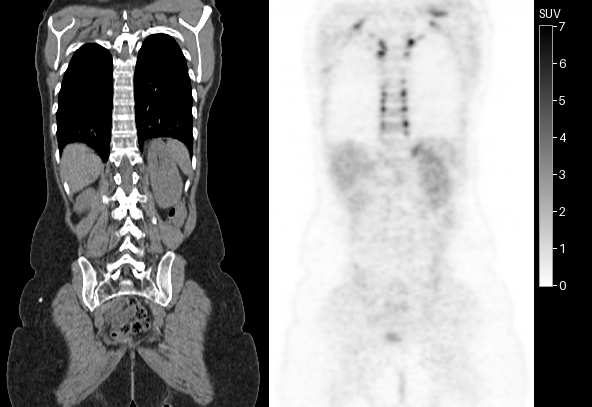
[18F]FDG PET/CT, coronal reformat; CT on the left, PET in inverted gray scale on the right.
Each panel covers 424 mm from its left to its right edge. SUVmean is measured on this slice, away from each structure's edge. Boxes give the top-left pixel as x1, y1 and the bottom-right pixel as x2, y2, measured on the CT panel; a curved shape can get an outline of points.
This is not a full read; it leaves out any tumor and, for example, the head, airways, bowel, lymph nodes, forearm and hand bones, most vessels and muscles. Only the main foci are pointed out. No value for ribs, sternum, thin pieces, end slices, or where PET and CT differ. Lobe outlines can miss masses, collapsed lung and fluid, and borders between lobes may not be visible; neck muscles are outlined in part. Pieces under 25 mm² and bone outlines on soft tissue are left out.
The plane lies in the back part of the trunk.
| Structure | Location | Uptake |
|---|---|---|
| left kidney | x1=147 y1=144 x2=182 y2=207 | SUVmean about 2.2, above the liver |
| right kidney | x1=74 y1=188 x2=92 y2=211 | - |
| liver | x1=60 y1=144 x2=101 y2=192 | SUVmean about 1.9 |
| left lower lobe | x1=134 y1=56 x2=192 y2=151 | SUVmean about 0.4 outside the foci, well below the liver |
| right lower lobe | x1=57 y1=60 x2=111 y2=160 | SUVmean about 0.4, well below the liver |
| left upper lobe | x1=137 y1=34 x2=188 y2=74 | SUVmean about 0.4 outside the focus, well below the liver |
| right upper lobe | x1=64 y1=43 x2=110 y2=74 | SUVmean about 0.5, well below the liver |
| spleen | x1=153 y1=141 x2=190 y2=173 | SUVmean about 1.4, below the liver |
| left deep back muscles | x1=137 y1=221 x2=159 y2=250 and x1=127 y1=11 x2=146 y2=31 | SUVmean about 0.8 |
| right deep back muscles | x1=87 y1=214 x2=118 y2=265 and x1=103 y1=15 x2=122 y2=37 | SUVmean about 0.7 |
| left gluteus maximus | x1=143 y1=279 x2=207 y2=398 | SUVmean about 0.6 |
| right gluteus maximus | x1=55 y1=283 x2=116 y2=404 | SUVmean about 0.6 |
| left gluteus medius | x1=172 y1=257 x2=185 y2=293 | SUVmean about 0.7 |
| right gluteus medius | x1=71 y1=261 x2=81 y2=293 | SUVmean about 0.6 |
| left ilium | x1=156 y1=251 x2=173 y2=305 | SUVmean about 1.1 |
| right ilium | x1=78 y1=257 x2=96 y2=310 | SUVmean about 1.0 |
| sacrum | x1=95 y1=266 x2=157 y2=305 | SUVmean about 0.9 |
| left scapula | outline 205,6 210,8 210,12 197,32 200,60 200,78 198,82 196,78 198,49 195,34 183,25 180,19 189,26 196,26 | SUVmean about 0.7 |
| right scapula | outline 50,17 52,27 56,32 60,32 61,30 69,26 72,22 71,17 73,17 72,25 70,27 67,27 62,32 59,38 58,59 56,67 54,67 54,64 57,57 57,38 54,32 51,31 51,28 48,25 48,21 | - |
| vertebrae (parts of 16 levels) | x1=123 y1=11 x2=125 y2=18 and x1=123 y1=24 x2=127 y2=31 and x1=115 y1=30 x2=143 y2=44 and x1=107 y1=32 x2=111 y2=35 and x1=128 y1=41 x2=134 y2=59 and x1=112 y1=43 x2=121 y2=52 and x1=114 y1=60 x2=132 y2=74 and x1=114 y1=75 x2=132 y2=87 and x1=113 y1=88 x2=133 y2=102 and x1=112 y1=103 x2=133 y2=117 and x1=111 y1=118 x2=135 y2=132 and x1=111 y1=135 x2=136 y2=151 and x1=111 y1=152 x2=138 y2=166 and x1=114 y1=173 x2=120 y2=183 and x1=133 y1=173 x2=138 y2=183 and x1=111 y1=188 x2=145 y2=218 and x1=103 y1=195 x2=108 y2=202 and x1=111 y1=208 x2=117 y2=218 and x1=137 y1=208 x2=142 y2=218 and x1=119 y1=218 x2=138 y2=237 and x1=153 y1=218 x2=155 y2=222 and x1=139 y1=231 x2=144 y2=235 and outline 126,236 128,236 130,243 135,248 138,249 136,252 134,252 128,247 123,247 120,250 119,248 125,241 and x1=109 y1=255 x2=141 y2=269 | SUVmean about 1.3 |
| right ribs | x1=96 y1=41 x2=111 y2=48 and x1=66 y1=43 x2=81 y2=55 and x1=112 y1=56 x2=116 y2=65 and x1=60 y1=64 x2=67 y2=74 and x1=55 y1=84 x2=59 y2=95 and x1=52 y1=103 x2=57 y2=113 and x1=52 y1=124 x2=56 y2=134 and x1=56 y1=150 x2=58 y2=162 and x1=64 y1=182 x2=68 y2=192 | - |
| left ribs | x1=144 y1=26 x2=182 y2=40 and x1=136 y1=43 x2=140 y2=50 and x1=183 y1=51 x2=190 y2=61 and x1=132 y1=56 x2=135 y2=65 and x1=189 y1=69 x2=194 y2=80 and x1=192 y1=90 x2=196 y2=100 and x1=192 y1=107 x2=196 y2=117 and x1=193 y1=128 x2=196 y2=140 and x1=192 y1=156 x2=195 y2=168 and x1=138 y1=158 x2=140 y2=162 and x1=184 y1=180 x2=188 y2=188 | - |
A focus of increased uptake lies in the chest, left of the midline, next to the left upper lobe and the spine, at x1=137 y1=39 x2=145 y2=46; peak SUV 6.4 in this picture. A focus of increased uptake lies in the chest, right of the midline, next to the right upper lobe and the spine, at x1=107 y1=39 x2=116 y2=57; peak SUV 5.6 in this picture. A focus of increased uptake lies at the edge of the left lower lobe, at x1=134 y1=120 x2=139 y2=127; peak SUV 5.4 in this picture. There is a focus of increased uptake in the chest, right of the midline, next to the spine and the right lower lobe (peak SUV 5.2 in this picture), at x1=111 y1=107 x2=114 y2=112. There is a focus of increased uptake at the edge of the left lower lobe (peak SUV 5.1 in this picture), at x1=132 y1=88 x2=136 y2=97. A focus of increased uptake lies at the edge of the left lower lobe, at x1=133 y1=107 x2=138 y2=112; peak SUV 4.4 in this picture. At the edge of a vertebra, degenerative change or muscle can take up FDG; infection, inflammation or a tumor can look the same.